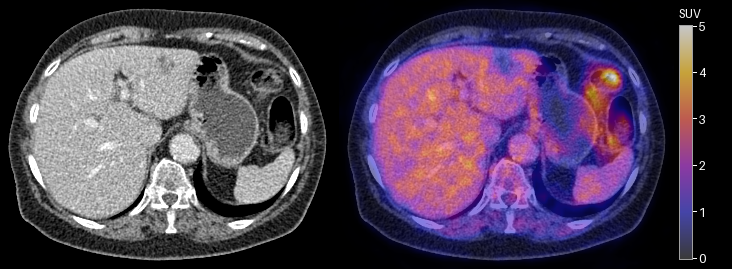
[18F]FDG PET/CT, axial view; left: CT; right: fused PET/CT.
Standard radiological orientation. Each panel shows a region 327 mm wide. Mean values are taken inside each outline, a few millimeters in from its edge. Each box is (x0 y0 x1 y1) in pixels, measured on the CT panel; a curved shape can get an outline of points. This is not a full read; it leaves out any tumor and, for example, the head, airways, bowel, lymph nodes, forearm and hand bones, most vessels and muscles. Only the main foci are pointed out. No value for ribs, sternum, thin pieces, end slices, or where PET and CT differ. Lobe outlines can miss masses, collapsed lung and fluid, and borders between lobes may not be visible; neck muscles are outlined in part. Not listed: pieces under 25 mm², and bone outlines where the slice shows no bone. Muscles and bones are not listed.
Lower chest and upper abdomen.
Liver, (34 47 199 218), SUVmean about 2.6. The left lower lobe is at outline 197,170 205,190 222,204 261,204 279,194 267,207 252,214 219,214 197,195 194,181. The spleen is at (234 150 293 203), SUVmean about 2.1. Stomach (188 54 258 167): SUVmean about 1.4; in or next to it: peak SUV 4.0 in this picture. Aorta, (169 134 199 163), SUVmean about 2.2. Inferior vena cava (139 124 161 146): SUVmean about 2.0. The portal and splenic vein is at (117 79 130 100) and (86 119 95 126).
Focal uptake in the lower chest or upper abdomen, left of the midline, at (264 72 277 82): peak over SUV 5, where the scale ends.